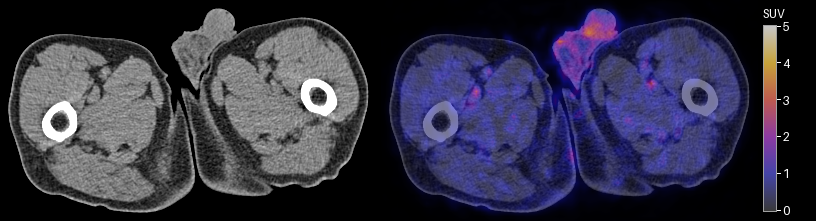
PET/CT with FDG, axial view; CT on the left, PET fused with CT on the right.
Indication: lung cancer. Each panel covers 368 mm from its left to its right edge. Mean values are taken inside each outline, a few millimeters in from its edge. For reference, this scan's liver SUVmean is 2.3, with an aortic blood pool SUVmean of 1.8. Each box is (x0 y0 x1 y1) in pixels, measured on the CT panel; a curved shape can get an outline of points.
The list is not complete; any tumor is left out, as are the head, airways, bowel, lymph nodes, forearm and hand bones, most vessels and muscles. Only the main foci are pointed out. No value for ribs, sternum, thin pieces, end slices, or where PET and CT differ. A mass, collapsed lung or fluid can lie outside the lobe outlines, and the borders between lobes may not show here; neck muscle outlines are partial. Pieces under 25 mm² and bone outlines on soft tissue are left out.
Upper thighs.
| Structure | Location | Uptake |
|---|---|---|
| left gluteus maximus | (267 125 331 172) | SUVmean 0.7 |
| right gluteus maximus | (52 150 146 196) | SUVmean 0.6 |
| left femur | (301 78 336 115) | SUVmean 0.4 |
| right femur | (42 101 76 141) | SUVmean 0.4 |